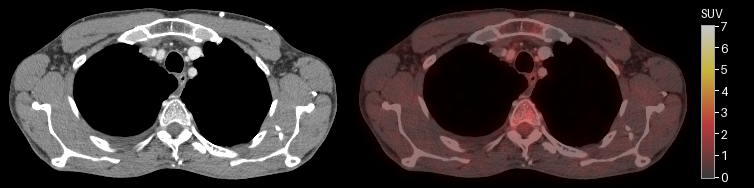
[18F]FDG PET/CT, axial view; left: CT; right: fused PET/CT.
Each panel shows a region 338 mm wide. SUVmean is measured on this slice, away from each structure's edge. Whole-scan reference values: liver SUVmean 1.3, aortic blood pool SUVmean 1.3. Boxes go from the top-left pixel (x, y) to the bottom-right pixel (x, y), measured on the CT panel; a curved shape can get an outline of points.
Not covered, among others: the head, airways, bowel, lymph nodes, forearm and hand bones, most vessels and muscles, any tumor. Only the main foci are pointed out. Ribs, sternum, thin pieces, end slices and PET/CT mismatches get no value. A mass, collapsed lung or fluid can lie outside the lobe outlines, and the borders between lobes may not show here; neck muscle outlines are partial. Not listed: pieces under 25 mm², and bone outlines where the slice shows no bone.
Thoracic level.
[{"structure": "left upper lobe", "location": "(181, 40) to (271, 144)", "uptake": "SUVmean about 0.2, well below the liver"}, {"structure": "right upper lobe", "location": "(74, 44) to (177, 135)", "uptake": "SUVmean about 0.1, well below the liver"}, {"structure": "left deep back muscles", "location": "(181, 145) to (203, 161)", "uptake": "SUVmean about 0.5"}, {"structure": "right deep back muscles", "location": "(142, 144) to (170, 161)", "uptake": "SUVmean about 0.5"}, {"structure": "left scapula", "location": "outline (310, 103) (314, 107) (311, 111) (300, 116) (298, 131) (287, 149) (290, 155) (298, 158) (296, 164) (288, 166) (282, 154) (257, 161) (247, 160) (233, 164) (243, 158) (255, 160) (276, 151) (293, 134) (296, 125) (296, 108)"}, {"structure": "right scapula", "location": "outline (34, 102) (50, 106) (51, 127) (66, 147) (89, 157) (110, 156) (117, 161) (72, 156) (62, 166) (54, 164) (52, 160) (61, 156) (63, 149) (50, 132) (46, 113) (35, 109) (32, 106)"}, {"structure": "sternum", "location": "(143, 19) to (198, 39)"}, {"structure": "vertebrae (parts of two levels)", "location": "(161, 99) to (189, 126) and (179, 130) to (190, 136) and (159, 131) to (169, 136) and (158, 134) to (189, 158) and (193, 142) to (204, 152)", "uptake": "SUVmean about 1.7"}, {"structure": "right ribs", "location": "(118, 26) to (143, 44) and (73, 56) to (84, 69) and (70, 97) to (78, 116) and (91, 137) to (114, 150) and (139, 139) to (149, 148)"}, {"structure": "left ribs", "location": "(197, 25) to (221, 43) and (256, 57) to (269, 73) and (270, 100) to (275, 115) and outline (191, 124) (196, 132) (207, 141) (230, 151) (234, 155) (211, 153) (194, 136) (190, 128) and (251, 131) to (264, 146)"}]